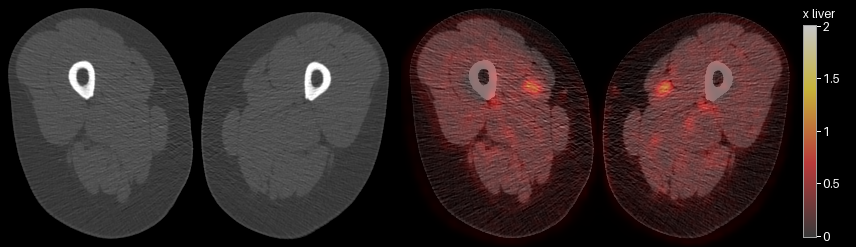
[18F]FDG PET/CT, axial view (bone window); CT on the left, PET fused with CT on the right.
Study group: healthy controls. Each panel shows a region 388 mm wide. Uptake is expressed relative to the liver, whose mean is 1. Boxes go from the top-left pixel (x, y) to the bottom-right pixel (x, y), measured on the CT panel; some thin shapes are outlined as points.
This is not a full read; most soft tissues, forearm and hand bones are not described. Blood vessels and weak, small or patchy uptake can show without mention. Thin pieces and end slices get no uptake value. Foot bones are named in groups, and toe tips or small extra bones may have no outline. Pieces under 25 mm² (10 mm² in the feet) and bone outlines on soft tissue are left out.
Thigh level.
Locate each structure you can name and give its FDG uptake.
The left femur is at (303, 60) to (331, 101), mean uptake 0.2 times the liver's. The right femur is at (67, 59) to (95, 99), mean uptake 0.2 times the liver's.